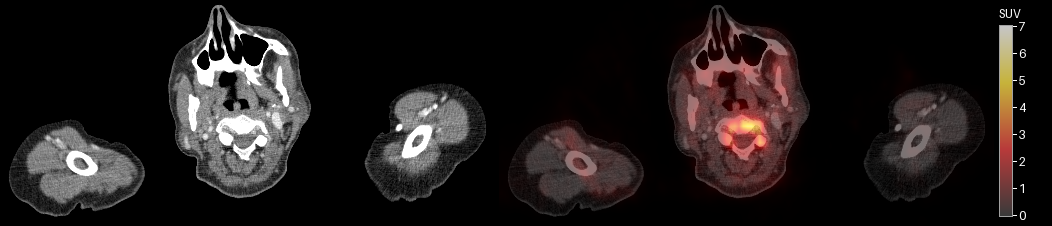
18F-FDG PET/CT, transverse slice; CT on the left, PET fused with CT on the right.
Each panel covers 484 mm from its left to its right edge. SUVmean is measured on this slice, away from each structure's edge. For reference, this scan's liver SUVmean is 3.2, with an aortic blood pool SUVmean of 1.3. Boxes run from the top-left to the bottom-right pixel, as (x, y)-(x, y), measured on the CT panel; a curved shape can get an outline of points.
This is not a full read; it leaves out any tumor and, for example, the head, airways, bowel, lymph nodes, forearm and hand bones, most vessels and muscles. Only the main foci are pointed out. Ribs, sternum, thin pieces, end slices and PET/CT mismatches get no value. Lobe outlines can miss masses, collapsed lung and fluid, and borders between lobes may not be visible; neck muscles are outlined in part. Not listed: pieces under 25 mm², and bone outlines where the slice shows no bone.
Level of the upper cervical spine.
The left humerus is at (402, 125)-(431, 157). Right humerus (66, 151)-(96, 175): SUVmean 0.8. Cervical vertebrae (parts of two levels) (217, 114)-(266, 146) and (257, 136)-(266, 146) and (233, 145)-(254, 159): SUVmean 3.7.